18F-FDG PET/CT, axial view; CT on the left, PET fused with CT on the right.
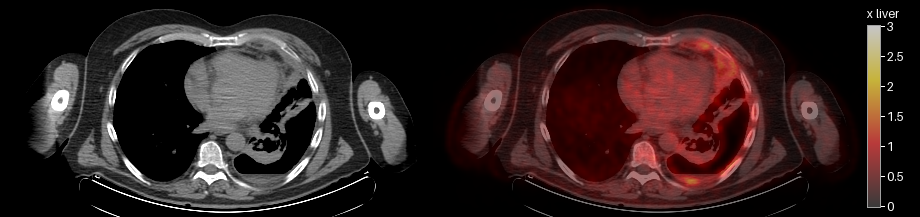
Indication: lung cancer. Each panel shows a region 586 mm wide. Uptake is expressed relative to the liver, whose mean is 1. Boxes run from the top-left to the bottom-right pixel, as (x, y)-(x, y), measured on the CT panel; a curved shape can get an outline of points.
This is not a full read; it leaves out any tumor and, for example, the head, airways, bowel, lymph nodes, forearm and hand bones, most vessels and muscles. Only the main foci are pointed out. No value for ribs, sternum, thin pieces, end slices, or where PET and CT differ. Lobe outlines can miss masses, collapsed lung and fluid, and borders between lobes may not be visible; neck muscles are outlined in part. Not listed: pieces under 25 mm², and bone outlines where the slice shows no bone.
Thoracic level.
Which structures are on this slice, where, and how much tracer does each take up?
[{"structure": "left lower lobe", "location": "(235, 119)-(314, 173) and (250, 138)-(255, 142)", "uptake": "mean uptake 0.3 times the liver's"}, {"structure": "right lower lobe", "location": "(113, 96)-(207, 181)", "uptake": "mean uptake 0.4 times the liver's"}, {"structure": "right middle lobe", "location": "(117, 41)-(212, 110)", "uptake": "mean uptake 0.3 times the liver's"}, {"structure": "left upper lobe", "location": "outline (301, 80) (305, 80) (309, 86) (311, 97) (293, 100) (279, 112) (281, 116) (285, 113) (278, 122) (265, 120) (282, 101) (282, 98) and (287, 103)-(315, 121) and (291, 104)-(297, 109)"}, {"structure": "myocardium", "location": "outline (257, 62) (274, 64) (279, 74) (279, 85) (271, 107) (262, 115) (254, 116) (252, 112) (260, 107) (270, 94) (272, 86) (270, 72) (265, 68) (258, 69) (240, 86) (231, 85) (229, 82)", "uptake": "mean uptake 0.7 times the liver's"}, {"structure": "left atrium", "location": "(207, 101)-(251, 128)", "uptake": "mean uptake 0.8 times the liver's"}, {"structure": "right atrium", "location": "(183, 64)-(210, 110)", "uptake": "mean uptake 0.7 times the liver's"}, {"structure": "left ventricle", "location": "(225, 69)-(271, 111)", "uptake": "mean uptake 0.7 times the liver's"}, {"structure": "right ventricle", "location": "(205, 52)-(256, 81)", "uptake": "mean uptake 0.7 times the liver's"}, {"structure": "aorta", "location": "(225, 132)-(245, 151) and (213, 84)-(222, 99)", "uptake": "mean uptake 0.7 times the liver's"}, {"structure": "left deep back muscles", "location": "(212, 181)-(244, 196)", "uptake": "mean uptake 0.5 times the liver's"}, {"structure": "right deep back muscles", "location": "(177, 180)-(204, 194)", "uptake": "mean uptake 0.5 times the liver's"}, {"structure": "left humerus", "location": "(369, 101)-(384, 119)", "uptake": "mean uptake 0.3 times the liver's"}, {"structure": "right humerus", "location": "(51, 90)-(68, 110)", "uptake": "mean uptake 0.3 times the liver's"}, {"structure": "sternum", "location": "(209, 37)-(237, 45)"}, {"structure": "vertebra", "location": "(198, 142)-(223, 167) and (194, 172)-(225, 183)", "uptake": "mean uptake 0.9 times the liver's"}, {"structure": "right ribs", "location": "(122, 52)-(135, 71) and (109, 87)-(115, 105) and (108, 123)-(116, 141) and (124, 159)-(149, 184)"}, {"structure": "left ribs", "location": "(282, 46)-(297, 57) and (308, 73)-(317, 92) and (319, 104)-(324, 120) and (311, 130)-(321, 147) and outline (305, 159) (307, 159) (307, 162) (303, 168) (294, 177) (284, 183) (287, 176) and (225, 166)-(260, 190)"}]
Focal uptake in the chest, left of the midline, at (253, 179)-(262, 183): peak uptake 1.6 times the liver's mean. There is a focus of increased uptake in the chest, left of the midline (peak uptake 1.5 times the liver's mean), at (269, 44)-(275, 47).